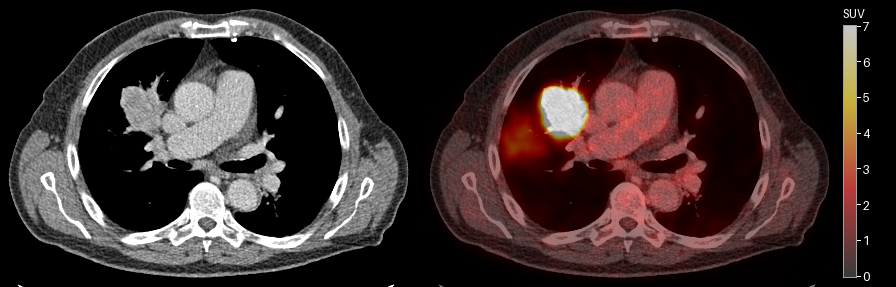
18F-FDG PET/CT, transverse slice; CT on the left, PET fused with CT on the right.
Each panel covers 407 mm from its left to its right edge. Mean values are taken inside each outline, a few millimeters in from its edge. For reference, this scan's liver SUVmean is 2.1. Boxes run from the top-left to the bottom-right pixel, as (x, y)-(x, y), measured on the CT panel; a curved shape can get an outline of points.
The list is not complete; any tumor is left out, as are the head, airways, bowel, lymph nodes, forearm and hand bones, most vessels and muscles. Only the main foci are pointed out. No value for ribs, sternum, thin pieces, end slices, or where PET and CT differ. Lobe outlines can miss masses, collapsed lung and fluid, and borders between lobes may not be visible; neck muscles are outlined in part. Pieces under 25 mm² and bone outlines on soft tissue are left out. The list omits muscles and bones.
Thoracic level.
[{"structure": "lower lobe of the left lung", "location": "(236, 185)-(318, 236)", "uptake": "mean SUV 0.6, well below the liver"}, {"structure": "lower lobe of the right lung", "location": "(110, 170)-(203, 230)", "uptake": "mean SUV 0.5, well below the liver"}, {"structure": "upper lobe of the left lung", "location": "(213, 37)-(340, 209)", "uptake": "mean SUV 0.4, well below the liver"}, {"structure": "upper lobe of the right lung", "location": "(95, 39)-(201, 102) and (84, 164)-(167, 215)", "uptake": "mean SUV 0.5, well below the liver"}, {"structure": "aorta", "location": "(174, 82)-(212, 119) and (227, 179)-(257, 212)", "uptake": "mean SUV 1.6, below the liver"}, {"structure": "pulmonary artery", "location": "(165, 71)-(253, 156) and (267, 170)-(278, 187)", "uptake": "mean SUV 1.7, below the liver"}]
An area of increased uptake lies in the right lung field, in or next to the upper lobe of the right lung, covering (116, 84)-(167, 141); peak above the display maximum of SUV 7. A focus of increased uptake lies in the right lung field, at (84, 125)-(112, 155); SUV up to 3.7 here.